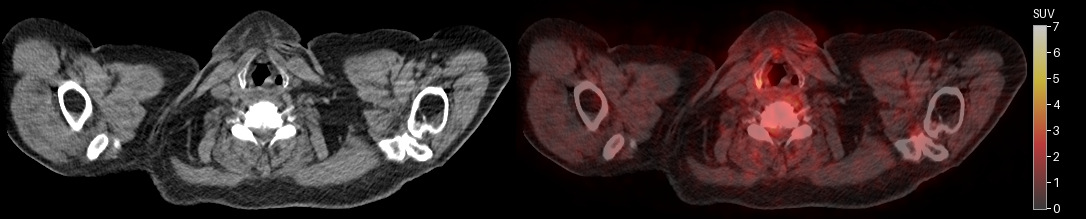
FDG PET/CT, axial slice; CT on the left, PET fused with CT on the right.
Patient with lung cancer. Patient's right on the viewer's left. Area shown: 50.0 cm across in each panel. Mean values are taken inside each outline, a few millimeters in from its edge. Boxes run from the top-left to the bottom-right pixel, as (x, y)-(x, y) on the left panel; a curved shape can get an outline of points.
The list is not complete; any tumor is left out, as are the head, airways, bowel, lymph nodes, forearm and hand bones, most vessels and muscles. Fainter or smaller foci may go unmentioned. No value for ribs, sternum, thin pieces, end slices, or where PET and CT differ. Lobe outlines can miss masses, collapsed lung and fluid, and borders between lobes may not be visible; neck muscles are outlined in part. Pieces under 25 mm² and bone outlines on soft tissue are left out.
Lower neck.
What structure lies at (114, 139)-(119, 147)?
Right clavicle.
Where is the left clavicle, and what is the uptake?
At (378, 136)-(405, 159); SUVmean 1.0.
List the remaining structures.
Right thyroid lobe: (232, 81)-(238, 91)
Left deep back muscles (part): (272, 139)-(305, 169); SUVmean 1.1
Right deep back muscles (part): (218, 141)-(254, 172); SUVmean 1.2
Left scapula: (401, 131)-(431, 161); SUVmean 0.9
Left humerus: (408, 87)-(447, 139); SUVmean 0.5
Cervical vertebrae (parts of two levels): (237, 102)-(291, 128) and (288, 116)-(294, 121) and (228, 118)-(239, 121) and (232, 122)-(251, 135) and (277, 124)-(294, 134) and (237, 133)-(256, 143) and (269, 133)-(291, 145); SUVmean 2.0
Right humerus: (58, 80)-(91, 131); SUVmean 0.7
Right scapula: (87, 134)-(108, 159)
Focal uptake in the lower neck, right of the midline, next to the right thyroid lobe, at (239, 77)-(246, 88): peak SUV 3.6 in this picture.